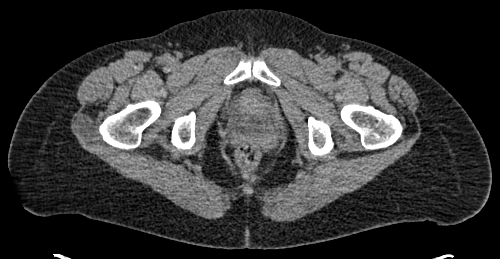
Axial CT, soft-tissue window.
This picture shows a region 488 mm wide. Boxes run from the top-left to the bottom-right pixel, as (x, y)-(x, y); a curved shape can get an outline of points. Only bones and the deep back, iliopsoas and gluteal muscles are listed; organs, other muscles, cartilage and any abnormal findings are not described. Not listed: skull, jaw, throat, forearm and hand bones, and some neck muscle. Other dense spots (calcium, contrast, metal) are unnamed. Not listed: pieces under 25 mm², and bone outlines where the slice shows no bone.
Pelvic level.
Labeled structures:
Left ischium: (309, 116)-(332, 155)
Left pubic bone: (253, 59)-(280, 86)
Right ischium: (172, 112)-(194, 149)
Right pubic bone: (224, 61)-(249, 84)
Left femur: (341, 104)-(401, 148)
Right femur: (100, 100)-(160, 148)
Left gluteus maximus: (264, 150)-(398, 220)
Right gluteus maximus: (102, 149)-(228, 217)
Left iliopsoas: (339, 73)-(366, 100)
Right iliopsoas: (132, 70)-(160, 95)